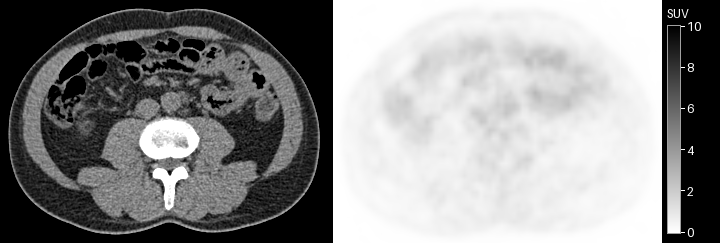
PET/CT with FDG, axial view; CT on the left, PET in inverted gray scale on the right.
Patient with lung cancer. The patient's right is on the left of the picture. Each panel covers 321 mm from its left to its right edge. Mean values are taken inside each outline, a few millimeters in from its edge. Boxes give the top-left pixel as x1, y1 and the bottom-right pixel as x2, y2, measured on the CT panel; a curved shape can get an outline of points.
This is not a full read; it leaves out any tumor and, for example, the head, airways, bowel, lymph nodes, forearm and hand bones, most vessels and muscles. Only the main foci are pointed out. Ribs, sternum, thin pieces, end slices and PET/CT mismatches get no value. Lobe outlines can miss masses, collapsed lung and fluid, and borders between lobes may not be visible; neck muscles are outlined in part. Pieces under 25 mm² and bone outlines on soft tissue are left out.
Abdomen.
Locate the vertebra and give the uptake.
At x1=141 y1=120 x2=198 y2=157 and x1=153 y1=168 x2=187 y2=208; SUVmean 1.1.
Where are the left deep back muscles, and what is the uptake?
At x1=177 y1=171 x2=243 y2=216; SUVmean 0.7.
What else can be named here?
Aorta: x1=161 y1=92 x2=180 y2=111; SUVmean 1.8
Right deep back muscles: x1=96 y1=175 x2=161 y2=218; SUVmean 0.7
Inferior vena cava: x1=136 y1=98 x2=158 y2=117; SUVmean 1.4
Right psoas: x1=104 y1=118 x2=141 y2=165; SUVmean 0.6
Left psoas: x1=196 y1=118 x2=230 y2=161; SUVmean 0.7